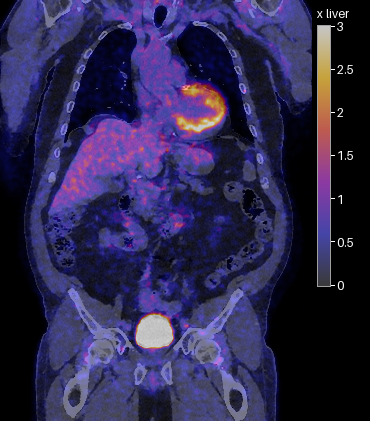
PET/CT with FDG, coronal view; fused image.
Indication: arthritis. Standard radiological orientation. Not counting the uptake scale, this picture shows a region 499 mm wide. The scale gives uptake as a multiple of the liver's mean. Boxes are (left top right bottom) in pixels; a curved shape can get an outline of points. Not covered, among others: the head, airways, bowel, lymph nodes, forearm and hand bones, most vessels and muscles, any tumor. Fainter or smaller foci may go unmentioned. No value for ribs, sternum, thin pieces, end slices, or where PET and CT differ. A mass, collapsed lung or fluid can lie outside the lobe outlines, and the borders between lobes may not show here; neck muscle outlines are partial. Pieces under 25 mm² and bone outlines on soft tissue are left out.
The plane lies in the middle of the trunk.
Outlined structures:
- Urinary bladder: (135 317 173 345); peak above 3 times the liver's mean, the top of the scale
- Gallbladder: (107 180 120 191); mean uptake 0.3 times the liver's
- Liver: (48 117 165 215) and (179 142 186 146); mean uptake on this slice 1.0 times the whole liver's mean
- Right lower lobe: (126 119 131 121)
- Right middle lobe: (66 90 134 133); mean uptake 0.2 times the liver's
- Left upper lobe: outline 189,24 207,27 220,37 228,50 237,75 237,85 242,99 245,121 251,132 252,140 234,129 231,125 229,107 222,99 220,92 201,83 182,55 178,44 178,36; mean uptake 0.2 times the liver's
- Right upper lobe: (76 29 134 96); mean uptake 0.2 times the liver's
- Pancreas: (135 187 160 223) and outline 180,171 183,171 185,175 199,179 203,186 211,186 212,191 204,194 192,189 188,181 180,178; mean uptake 0.7 times the liver's
- Spleen: (243 160 256 180)
- Stomach: (174 146 213 174); mean uptake 0.7 times the liver's
- Left thyroid lobe: (166 5 176 24); mean uptake 0.5 times the liver's
- Right thyroid lobe: (143 0 152 19); mean uptake 0.6 times the liver's
- Myocardium: outline 195,87 208,90 215,96 222,107 225,119 221,128 213,135 203,139 185,139 176,133 176,127 188,134 199,134 210,129 218,116 214,106 204,96 197,95 189,99 181,98 183,90 194,89; mean uptake 1.6 times the liver's
- Left atrium: (160 110 180 124); mean uptake 1.4 times the liver's
- Right atrium: (141 99 161 129); mean uptake 0.8 times the liver's
- Left ventricle: (172 96 217 133); mean uptake 1.6 times the liver's
- Aorta: (140 44 174 103); mean uptake 0.8 times the liver's
- Left iliac artery: (185 320 189 323)
- Right iliac artery: (141 267 148 280) and (121 320 125 323)
- Left iliac vein: (180 320 187 329)
- Right iliac vein: (122 324 129 330)
- Inferior vena cava: (140 122 151 131)
- Portal and splenic vein: outline 130,164 135,165 135,178 159,186 159,193 155,193 153,189 141,188 128,181 126,179 126,167 and (175 182 186 189); mean uptake 0.8 times the liver's
- Pulmonary artery: (165 64 184 84); mean uptake 0.8 times the liver's
- Left gluteus medius: (233 305 257 345); mean uptake 0.3 times the liver's
- Right gluteus medius: (49 307 67 353); mean uptake 0.3 times the liver's
- Left gluteus minimus: (226 305 243 346); mean uptake 0.3 times the liver's
- Right gluteus minimus: (66 301 81 334); mean uptake 0.3 times the liver's
- Left iliopsoas: (191 290 229 326) and (218 376 222 383); mean uptake 0.3 times the liver's
- Right iliopsoas: (80 294 119 328); mean uptake 0.2 times the liver's
- Left hip bone around the acetabulum: outline 238,287 242,290 242,295 237,299 218,331 201,339 193,351 190,350 185,354 181,349 174,350 174,345 189,327 205,329 210,321 220,314 229,303 231,295; mean uptake 0.4 times the liver's
- Left pubic bone: (160 361 171 384); mean uptake 0.5 times the liver's
- Right ilium and acetabulum: outline 69,287 73,287 84,308 103,329 117,327 123,332 132,346 129,350 123,350 119,354 113,346 93,338 93,334 79,315 77,306 68,293; mean uptake 0.4 times the liver's
- Right pubic bone: (133 362 145 384); mean uptake 0.4 times the liver's
- Left femur: outline 206,339 217,342 220,347 220,353 223,356 224,369 228,370 233,378 243,386 247,406 246,413 242,419 236,420 225,404 222,376 217,367 209,361 202,363 194,354 198,341; mean uptake 0.2 times the liver's
- Right femur: outline 93,340 109,341 113,354 106,363 99,361 90,369 85,399 72,418 67,414 63,406 63,391 65,390 66,382 82,365 84,356 87,354 88,347; mean uptake 0.2 times the liver's
- Left humerus: (250 0 282 14); mean uptake 0.2 times the liver's
- Right humerus: (41 0 71 25); mean uptake 0.2 times the liver's
- Left scapula: (250 5 254 16)
- Right scapula: (82 0 88 1)
- Right ribs: (118 22 130 29) and (98 31 106 39) and (83 49 92 58) and (77 65 84 73) and (73 81 79 90) and (66 101 73 111) and (61 124 67 134) and (54 147 59 156) and (48 172 54 181)
- Left ribs: (192 21 207 25) and (218 31 225 40) and (229 49 235 56) and (235 66 241 74) and (239 84 245 93) and (244 102 249 113) and (249 125 256 135) and (257 154 262 163) and (261 177 267 188)